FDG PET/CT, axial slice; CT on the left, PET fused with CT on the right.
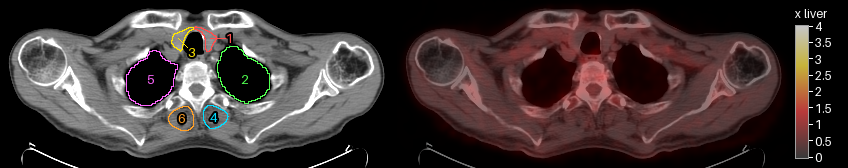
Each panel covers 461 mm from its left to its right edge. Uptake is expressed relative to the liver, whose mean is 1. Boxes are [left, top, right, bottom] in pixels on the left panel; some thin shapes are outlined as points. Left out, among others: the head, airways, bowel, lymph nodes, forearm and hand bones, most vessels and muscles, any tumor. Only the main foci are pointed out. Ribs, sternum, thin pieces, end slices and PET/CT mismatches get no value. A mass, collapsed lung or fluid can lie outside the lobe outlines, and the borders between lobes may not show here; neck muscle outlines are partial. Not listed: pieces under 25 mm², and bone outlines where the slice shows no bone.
The slice passes through the thoracic inlet.
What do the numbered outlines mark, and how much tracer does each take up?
1: left lobe of the thyroid
2: upper lobe of the left lung, about 0.2 x liver
3: right lobe of the thyroid
4: left paraspinal muscles, about 0.4 x liver
5: upper lobe of the right lung, about 0.3 x liver
6: right paraspinal muscles, about 0.4 x liver
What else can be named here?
Left clavicle: [208, 12, 253, 28]; about 0.3 x liver
Right clavicle: [130, 12, 180, 28]; about 0.3 x liver
Left humerus: [325, 42, 373, 88]; about 0.2 x liver
Right humerus: [18, 37, 67, 85]; about 0.1 x liver
Left scapula: outline 322,69 338,89 335,94 321,96 302,114 285,118 265,129 252,142 247,140 247,137 253,138 266,124 300,109 307,101; about 0.6 x liver
Right scapula: outline 67,66 79,77 86,103 104,119 121,125 135,138 142,140 141,144 125,131 108,128 76,102 65,88 54,87; about 0.5 x liver
Vertebrae (parts of three levels): [185, 62, 206, 70] and [179, 70, 213, 112] and [211, 95, 225, 108] and [168, 96, 183, 110]
Right ribs: [133, 46, 148, 61] and [175, 72, 182, 80] and [113, 78, 124, 93] and outline 176,90 178,91 166,106 150,116 136,116 126,109 127,106 139,106 152,111
Left ribs: [241, 41, 258, 60] and [210, 71, 215, 77] and [270, 76, 281, 88] and outline 215,88 240,104 259,104 270,101 271,104 261,111 245,113 241,107 234,107 228,100 223,100 224,95